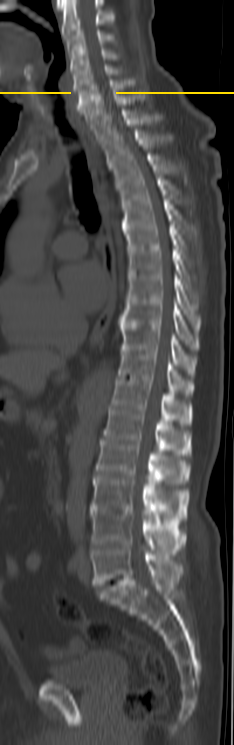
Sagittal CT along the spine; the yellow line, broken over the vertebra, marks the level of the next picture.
The line runs through the body of C6.
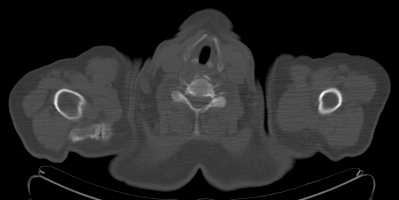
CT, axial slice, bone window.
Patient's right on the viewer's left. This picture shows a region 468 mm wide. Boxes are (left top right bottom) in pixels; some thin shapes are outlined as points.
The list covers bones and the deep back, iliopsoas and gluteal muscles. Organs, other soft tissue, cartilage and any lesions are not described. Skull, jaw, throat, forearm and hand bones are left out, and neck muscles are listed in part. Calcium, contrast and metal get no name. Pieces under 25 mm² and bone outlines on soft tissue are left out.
| Structure | Location |
|---|---|
| C6 vertebra | outline 205,76 210,84 218,85 212,89 214,97 217,98 223,92 225,103 221,107 210,106 196,116 192,108 200,109 213,98 209,95 186,93 185,84 180,86 180,90 177,85 180,79 189,84 196,77 and (174 99 188 104) |
| part of C7 | (171 91 192 107) and (194 123 198 134) |
| right clavicle | (100 124 109 138) |
| left humerus | (319 86 342 114) |
| right humerus | (53 87 84 119) |
| right scapula | (70 120 100 140) |
| left deep back muscles (part) | (203 113 222 135) |
| right deep back muscles (part) | (169 111 188 133) |